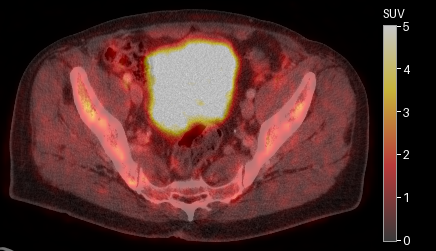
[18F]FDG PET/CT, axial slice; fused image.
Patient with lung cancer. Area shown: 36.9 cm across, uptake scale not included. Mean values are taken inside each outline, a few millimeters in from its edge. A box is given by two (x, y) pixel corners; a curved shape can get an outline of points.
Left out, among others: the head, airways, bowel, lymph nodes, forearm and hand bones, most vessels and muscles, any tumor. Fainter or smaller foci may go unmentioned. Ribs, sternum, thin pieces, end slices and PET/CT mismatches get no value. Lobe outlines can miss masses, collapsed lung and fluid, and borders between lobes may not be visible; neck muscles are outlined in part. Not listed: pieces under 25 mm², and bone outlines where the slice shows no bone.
Pelvic level.
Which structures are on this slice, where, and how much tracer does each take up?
Outlined structures:
Urinary bladder: (153, 35)-(234, 118); peak above SUV 5, the top of the scale
Left iliac artery: (246, 89)-(255, 97)
Right iliac artery: (123, 73)-(132, 82)
Left iliac vein: (242, 98)-(253, 117)
Right iliac vein: (129, 83)-(142, 103)
Left deep back muscles: (208, 206)-(221, 214)
Right deep back muscles: (159, 206)-(182, 216)
Left gluteus maximus: (234, 164)-(338, 217); SUVmean 0.7
Right gluteus maximus: outline (39, 149) (132, 190) (144, 204) (144, 216) (131, 216) (92, 202) (52, 182) (37, 165) (36, 150); SUVmean 0.7
Left gluteus medius: outline (339, 78) (347, 86) (350, 97) (341, 154) (336, 159) (315, 165) (279, 168) (280, 161) (297, 144) (325, 125) (330, 114) (331, 93); SUVmean 0.8
Right gluteus medius: (34, 72)-(102, 162); SUVmean 0.9
Left gluteus minimus: outline (328, 77) (335, 80) (335, 85) (321, 122) (305, 139) (288, 142) (288, 138) (310, 116) (317, 86); SUVmean 0.9
Right gluteus minimus: outline (56, 69) (65, 73) (71, 103) (95, 135) (95, 142) (80, 136) (63, 119) (54, 91); SUVmean 0.9
Left iliopsoas: (254, 58)-(315, 116); SUVmean 1.1
Right iliopsoas: (69, 53)-(128, 117); SUVmean 1.0
Left ilium: outline (308, 72) (315, 75) (315, 86) (304, 119) (259, 167) (252, 182) (243, 185) (246, 163) (257, 151) (260, 127) (290, 100); SUVmean 1.7
Right ilium: outline (74, 67) (84, 70) (88, 85) (101, 105) (121, 124) (130, 157) (136, 164) (135, 185) (128, 185) (123, 179) (96, 133) (80, 116) (72, 92) (71, 70); SUVmean 1.9
Sacrum: outline (240, 167) (241, 193) (227, 203) (213, 200) (207, 203) (207, 208) (197, 206) (192, 219) (179, 206) (165, 200) (151, 202) (137, 191) (140, 169) (145, 179) (157, 187) (200, 178) (208, 186) (219, 187) (230, 183); SUVmean 1.4
Increased uptake in or close to the urinary bladder lies at (146, 43)-(235, 131); peak above SUV 5, the top of the scale.